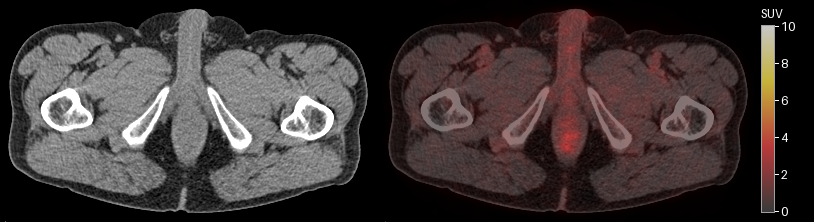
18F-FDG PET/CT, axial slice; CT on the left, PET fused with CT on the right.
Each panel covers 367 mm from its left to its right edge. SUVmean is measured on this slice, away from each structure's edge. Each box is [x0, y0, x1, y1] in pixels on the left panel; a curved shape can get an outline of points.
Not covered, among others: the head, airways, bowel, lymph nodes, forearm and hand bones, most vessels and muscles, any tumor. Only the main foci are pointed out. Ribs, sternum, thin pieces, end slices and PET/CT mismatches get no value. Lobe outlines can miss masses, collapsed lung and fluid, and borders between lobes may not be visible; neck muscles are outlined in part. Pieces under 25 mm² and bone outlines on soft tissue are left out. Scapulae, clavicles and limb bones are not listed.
The slice passes through the pelvis.
On this slice:
- Left gluteus maximus: [215, 148, 339, 197]; SUVmean 0.5
- Right gluteus maximus: [32, 135, 160, 193]; SUVmean 0.5
- Left hip bone: outline 208,88 218,94 224,107 249,132 250,141 246,147 231,145 208,98; SUVmean 0.9
- Right hip bone: outline 164,88 169,90 149,133 143,142 130,144 124,138 125,129 148,110; SUVmean 0.9